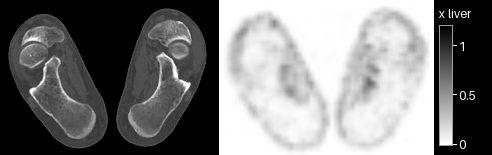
PET/CT with FDG, axial view (bone window); CT on the left, PET in inverted gray scale on the right.
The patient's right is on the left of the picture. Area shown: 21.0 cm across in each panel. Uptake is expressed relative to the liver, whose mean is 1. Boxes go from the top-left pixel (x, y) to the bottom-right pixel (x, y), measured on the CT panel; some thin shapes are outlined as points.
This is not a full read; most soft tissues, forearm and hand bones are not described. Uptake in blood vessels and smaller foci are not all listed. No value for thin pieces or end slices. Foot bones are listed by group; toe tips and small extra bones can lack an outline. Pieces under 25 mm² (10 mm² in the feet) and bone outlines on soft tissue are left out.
The slice passes through the ankles or feet.
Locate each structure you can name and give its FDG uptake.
[{"structure": "left tarsal bones", "location": "(128, 19) to (193, 137)", "uptake": "mean uptake 0.1 times the liver's"}, {"structure": "right tarsal bones", "location": "(19, 25) to (95, 138)", "uptake": "mean uptake 0.1 times the liver's"}]